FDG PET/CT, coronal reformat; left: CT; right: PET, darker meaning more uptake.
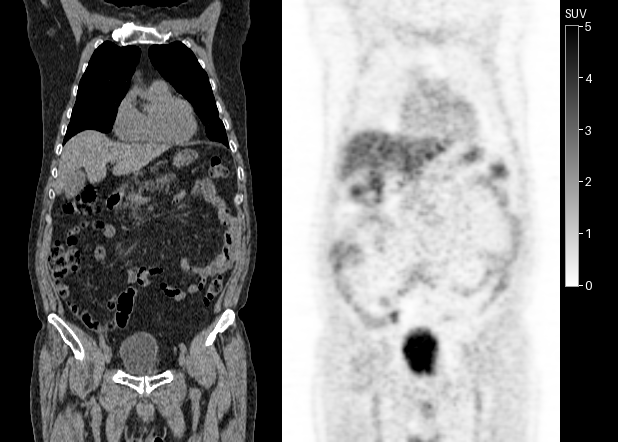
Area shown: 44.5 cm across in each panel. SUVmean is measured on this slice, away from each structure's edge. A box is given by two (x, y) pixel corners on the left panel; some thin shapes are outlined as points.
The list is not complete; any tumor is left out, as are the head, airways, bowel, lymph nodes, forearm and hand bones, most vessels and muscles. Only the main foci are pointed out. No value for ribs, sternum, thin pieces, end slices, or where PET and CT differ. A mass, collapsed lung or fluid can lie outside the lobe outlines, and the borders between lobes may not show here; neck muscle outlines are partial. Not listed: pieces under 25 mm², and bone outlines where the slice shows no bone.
The plane lies in the middle of the trunk.
[{"structure": "urinary bladder", "location": "(120, 333)-(156, 375)", "uptake": "peak above SUV 5, the top of the scale"}, {"structure": "gallbladder", "location": "(64, 170)-(85, 198)", "uptake": "SUVmean 1.7, below the liver"}, {"structure": "liver", "location": "(54, 131)-(169, 190)", "uptake": "SUVmean 2.6"}, {"structure": "left lower lobe", "location": "(223, 142)-(227, 145)"}, {"structure": "right lower lobe", "location": "(63, 109)-(110, 143)", "uptake": "SUVmean 0.6, well below the liver"}, {"structure": "right middle lobe", "location": "(73, 88)-(124, 128)", "uptake": "SUVmean 0.4, well below the liver"}, {"structure": "left upper lobe", "location": "outline (175, 41) (179, 41) (189, 49) (194, 54) (198, 65) (203, 69) (210, 84) (210, 93) (215, 101) (217, 117) (224, 127) (227, 141) (208, 138) (205, 125) (197, 115) (192, 103) (176, 91) (174, 86) (160, 74) (157, 67) (152, 65) (148, 49) (152, 45) (169, 45)", "uptake": "SUVmean 0.3, well below the liver"}, {"structure": "right upper lobe", "location": "(78, 41)-(139, 93)", "uptake": "SUVmean 0.4, well below the liver"}, {"structure": "pancreas", "location": "(137, 174)-(173, 192) and (122, 193)-(138, 218)", "uptake": "SUVmean 0.9, well below the liver"}, {"structure": "stomach", "location": "(173, 148)-(198, 166)", "uptake": "SUVmean 2.0, below the liver"}, {"structure": "myocardium", "location": "(152, 97)-(196, 143)", "uptake": "SUVmean 1.4, below the liver"}, {"structure": "right atrium", "location": "(113, 90)-(143, 141)", "uptake": "SUVmean 1.2, below the liver"}, {"structure": "left ventricle", "location": "(164, 103)-(191, 138)", "uptake": "SUVmean 1.2, below the liver"}, {"structure": "right ventricle", "location": "(140, 86)-(170, 141)", "uptake": "SUVmean 1.4, below the liver"}, {"structure": "aorta", "location": "(134, 84)-(147, 98) and (134, 71)-(139, 81)"}, {"structure": "left external iliac artery", "location": "(179, 343)-(185, 351)"}, {"structure": "right iliac artery", "location": "(99, 331)-(105, 347)"}, {"structure": "left external iliac or femoral vein", "location": "(178, 352)-(184, 364)"}, {"structure": "right external iliac or femoral vein", "location": "(103, 345)-(111, 362)"}, {"structure": "portal and splenic vein", "location": "(131, 193)-(147, 201)"}, {"structure": "pulmonary artery", "location": "(152, 81)-(166, 87)"}, {"structure": "right gluteus minimus", "location": "(53, 330)-(65, 357)", "uptake": "SUVmean 0.7"}, {"structure": "left iliopsoas", "location": "(186, 317)-(218, 387)", "uptake": "SUVmean 0.9"}, {"structure": "right iliopsoas", "location": "(70, 326)-(102, 368) and (70, 380)-(90, 396)", "uptake": "SUVmean 1.0"}, {"structure": "left ilium", "location": "outline (226, 309) (231, 309) (233, 313) (231, 323) (225, 329) (216, 332) (213, 342) (206, 345) (209, 333) (216, 327) (219, 318)", "uptake": "SUVmean 0.8"}, {"structure": "left pubic bone", "location": "(145, 371)-(172, 392)", "uptake": "SUVmean 0.8"}, {"structure": "right ilium", "location": "outline (50, 313) (60, 318) (78, 339) (83, 350) (81, 360) (76, 359) (71, 346) (66, 344) (59, 330) (49, 321) (47, 317)", "uptake": "SUVmean 0.8"}, {"structure": "right pubic bone", "location": "(112, 369)-(142, 394)", "uptake": "SUVmean 0.7"}, {"structure": "sternum", "location": "(122, 22)-(163, 44)"}, {"structure": "right ribs", "location": "(94, 39)-(102, 48) and (82, 64)-(86, 72) and (73, 86)-(76, 95) and (67, 109)-(70, 117) and (61, 125)-(66, 134) and (56, 144)-(61, 154) and (52, 167)-(55, 175) and (49, 189)-(53, 198)"}, {"structure": "left ribs", "location": "(183, 41)-(189, 46) and (199, 60)-(204, 68) and (210, 79)-(213, 89) and (216, 103)-(220, 111) and (223, 120)-(228, 128) and (230, 140)-(235, 151) and (238, 167)-(242, 179) and (240, 195)-(242, 198)"}]